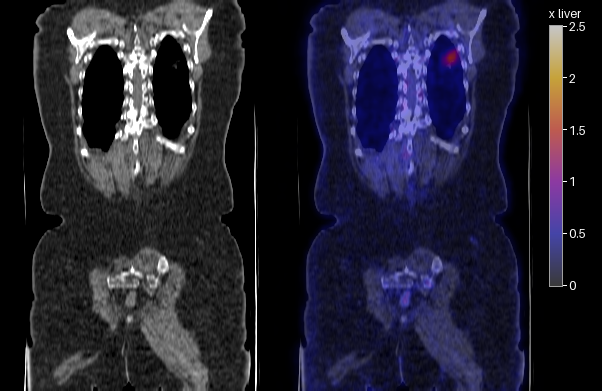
[18F]FDG PET/CT, coronal view; left: CT; right: fused PET/CT.
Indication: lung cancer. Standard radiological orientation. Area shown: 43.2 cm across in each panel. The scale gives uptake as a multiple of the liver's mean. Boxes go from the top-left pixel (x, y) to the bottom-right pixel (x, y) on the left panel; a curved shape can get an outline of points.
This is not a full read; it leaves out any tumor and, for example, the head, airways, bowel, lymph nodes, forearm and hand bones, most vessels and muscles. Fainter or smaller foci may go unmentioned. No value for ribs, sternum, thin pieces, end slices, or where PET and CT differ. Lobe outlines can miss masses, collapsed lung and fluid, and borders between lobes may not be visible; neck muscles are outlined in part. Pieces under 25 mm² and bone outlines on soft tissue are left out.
The plane lies in the back part of the trunk.
On this slice:
Lower lobe of the left lung: (153, 38) to (191, 137); about 0.3 x liver
Lower lobe of the right lung: (82, 47) to (122, 149); about 0.3 x liver
Upper lobe of the left lung: (168, 38) to (171, 40)
Left paraspinal muscles: (140, 131) to (177, 184) and (135, 250) to (155, 271) and (138, 22) to (153, 49); about 0.3 x liver
Right paraspinal muscles: (97, 144) to (133, 193) and (116, 25) to (133, 52) and (112, 260) to (127, 274); about 0.3 x liver
Left gluteus maximus: (142, 266) to (206, 390); about 0.2 x liver
Right gluteus maximus: (91, 269) to (115, 327) and (66, 357) to (83, 371); about 0.2 x liver
Left iliac bone: (157, 256) to (167, 271)
Sacrum: (108, 269) to (140, 287) and (147, 275) to (157, 287); about 0.3 x liver
Left scapula: outline (209, 9) (212, 9) (212, 12) (204, 30) (199, 34) (197, 41) (198, 62) (195, 62) (195, 34) (186, 33) (184, 25) (186, 25) (189, 31) (197, 31) (203, 24) (204, 16) (209, 12)
Right scapula: (67, 28) to (94, 62)
Vertebrae (parts of 10 levels): (134, 25) to (135, 30) and (135, 38) to (139, 46) and (150, 38) to (154, 46) and (120, 41) to (123, 46) and (131, 47) to (143, 55) and (124, 56) to (137, 68) and (139, 56) to (150, 68) and (141, 66) to (146, 77) and (128, 69) to (132, 77) and (129, 84) to (131, 93) and (142, 84) to (145, 93) and (141, 97) to (148, 115) and (129, 100) to (133, 112) and (125, 113) to (152, 134) and (121, 135) to (127, 140) and (133, 138) to (137, 152) and (134, 160) to (139, 174)
Right ribs: (89, 38) to (118, 46) and (85, 53) to (90, 62) and (118, 53) to (123, 58) and (123, 66) to (126, 74) and (80, 72) to (84, 80) and (124, 81) to (128, 90) and (78, 88) to (82, 99) and (124, 97) to (127, 105) and (78, 106) to (81, 118) and (121, 113) to (125, 121) and (77, 125) to (80, 137) and (115, 131) to (121, 137) and (81, 147) to (87, 155)
Left ribs: (154, 31) to (183, 43) and (184, 44) to (189, 52) and (151, 50) to (155, 58) and (188, 59) to (192, 71) and (148, 66) to (152, 74) and (147, 78) to (151, 90) and (190, 81) to (194, 90) and (149, 97) to (153, 105) and (192, 103) to (196, 115) and (151, 116) to (156, 124) and (189, 125) to (193, 134) and (157, 138) to (183, 152)
There is a focus of increased uptake in the chest, left of the midline, next to the lower lobe of the left lung (up to 1.5 x liver), at (174, 56) to (179, 58).